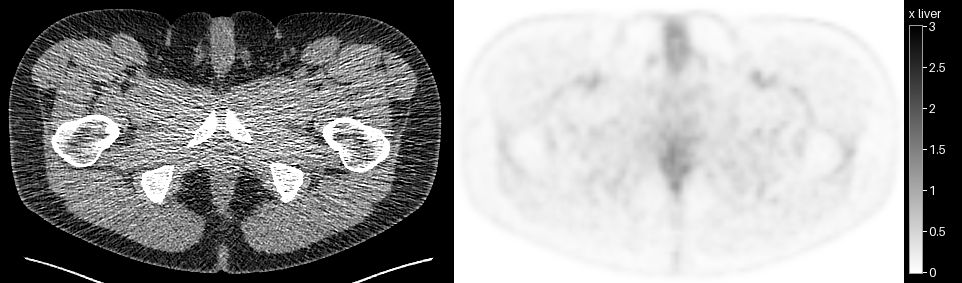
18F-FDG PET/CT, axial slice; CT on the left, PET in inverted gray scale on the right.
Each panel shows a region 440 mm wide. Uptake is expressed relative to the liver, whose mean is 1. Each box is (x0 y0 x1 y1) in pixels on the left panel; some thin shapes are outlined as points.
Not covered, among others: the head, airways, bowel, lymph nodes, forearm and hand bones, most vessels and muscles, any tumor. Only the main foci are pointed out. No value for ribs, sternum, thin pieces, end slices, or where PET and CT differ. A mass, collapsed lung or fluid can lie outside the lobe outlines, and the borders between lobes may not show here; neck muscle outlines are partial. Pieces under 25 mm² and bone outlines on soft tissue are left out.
The slice passes through the pelvis.
Left gluteus maximus (245 176 387 250): mean uptake 0.2 times the liver's. Right gluteus maximus (51 166 201 248): mean uptake 0.2 times the liver's. Left iliopsoas (319 88 343 108): mean uptake 0.3 times the liver's. The right iliopsoas is at (102 91 123 113), mean uptake 0.2 times the liver's. The left ischium is at (270 163 303 202), mean uptake 0.4 times the liver's. Left pubic bone, (224 108 252 147), mean uptake 0.6 times the liver's. Right ischium (140 165 173 202): mean uptake 0.4 times the liver's. Right pubic bone, (188 109 218 147), mean uptake 0.6 times the liver's. Left femur (322 117 389 172): mean uptake 0.2 times the liver's. Right femur (51 114 119 167): mean uptake 0.2 times the liver's.